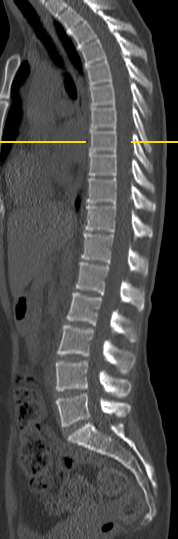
The yellow line on this side view shows where the following axial slice lies.
The line crosses the T8 vertebral body.
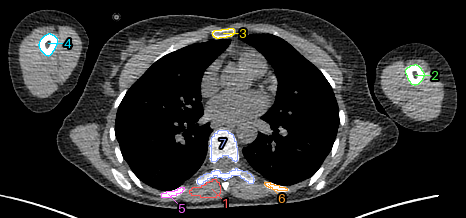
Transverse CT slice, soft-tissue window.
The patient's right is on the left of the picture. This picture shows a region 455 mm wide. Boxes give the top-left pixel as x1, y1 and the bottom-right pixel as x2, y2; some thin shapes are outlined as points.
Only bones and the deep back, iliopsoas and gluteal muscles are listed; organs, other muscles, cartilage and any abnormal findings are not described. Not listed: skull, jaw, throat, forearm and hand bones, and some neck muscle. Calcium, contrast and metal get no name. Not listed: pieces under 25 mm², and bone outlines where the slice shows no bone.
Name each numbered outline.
1: right paraspinal muscles
2: left humerus
3: sternum
4: right humerus
5: right rib 8
6: left rib 8
7: T8
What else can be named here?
Part of T7: x1=223 y1=182 x2=228 y2=189
Left rib 4: x1=321 y1=70 x2=334 y2=86
Left rib 5: x1=340 y1=110 x2=344 y2=124
Left rib 6: x1=332 y1=139 x2=337 y2=155
Left rib 7: x1=309 y1=168 x2=322 y2=184
Right rib 3: x1=158 y1=48 x2=174 y2=58
Right rib 4: x1=115 y1=90 x2=125 y2=106
Right rib 5: x1=111 y1=128 x2=114 y2=140
Right rib 6: x1=115 y1=148 x2=122 y2=161
Right rib 7: x1=129 y1=171 x2=142 y2=187
Left scapula: x1=317 y1=181 x2=323 y2=188
Right scapula: x1=113 y1=170 x2=130 y2=188
Left paraspinal muscles: x1=231 y1=179 x2=263 y2=197